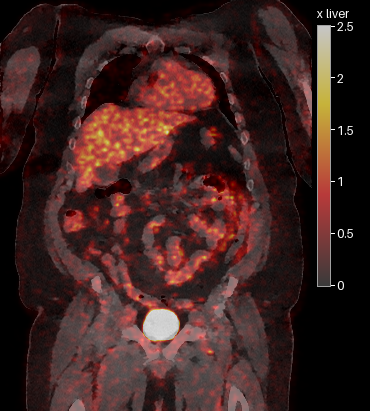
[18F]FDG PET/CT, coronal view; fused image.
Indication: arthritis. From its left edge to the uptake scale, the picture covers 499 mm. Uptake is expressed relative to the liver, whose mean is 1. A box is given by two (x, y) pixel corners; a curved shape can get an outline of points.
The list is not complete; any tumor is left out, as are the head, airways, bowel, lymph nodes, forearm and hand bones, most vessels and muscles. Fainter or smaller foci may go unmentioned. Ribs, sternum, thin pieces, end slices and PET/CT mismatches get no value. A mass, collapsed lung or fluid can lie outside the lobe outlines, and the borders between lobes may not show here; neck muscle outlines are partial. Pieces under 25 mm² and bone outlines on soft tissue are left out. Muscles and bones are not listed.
The plane lies in the front part of the trunk.
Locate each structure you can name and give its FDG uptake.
[{"structure": "bladder", "location": "(144, 307)-(177, 339)", "uptake": "peak above the display maximum of 2.5 x liver"}, {"structure": "gallbladder", "location": "(93, 162)-(118, 184)", "uptake": "about 0.4 x liver"}, {"structure": "liver", "location": "(73, 102)-(195, 191)", "uptake": "here 1.0 times the whole liver's mean"}, {"structure": "middle lobe of the right lung", "location": "(83, 72)-(130, 116)", "uptake": "about 0.1 x liver"}, {"structure": "upper lobe of the left lung", "location": "outline (182, 54) (199, 56) (218, 72) (223, 80) (229, 108) (233, 112) (235, 124) (220, 108) (220, 99) (212, 77) (193, 59)", "uptake": "about 0.1 x liver"}, {"structure": "upper lobe of the right lung", "location": "(98, 54)-(139, 75)", "uptake": "about 0.1 x liver"}, {"structure": "spleen", "location": "(229, 145)-(240, 160)"}, {"structure": "stomach with its contents", "location": "(140, 137)-(173, 171)", "uptake": "about 0.5 x liver; in or next to it: up to 2.4 x liver"}, {"structure": "heart muscle", "location": "(176, 70)-(213, 110)", "uptake": "about 0.7 x liver"}, {"structure": "right atrium", "location": "(131, 84)-(139, 93)"}, {"structure": "left ventricle", "location": "(185, 76)-(208, 104)", "uptake": "about 0.8 x liver"}, {"structure": "right ventricle", "location": "(143, 59)-(184, 110)", "uptake": "about 0.7 x liver"}, {"structure": "left external iliac or femoral artery", "location": "(192, 309)-(199, 315)"}, {"structure": "right iliac artery", "location": "(124, 304)-(131, 309)"}, {"structure": "left external iliac or femoral vein", "location": "(188, 310)-(196, 324)"}, {"structure": "right external iliac or femoral vein", "location": "(124, 309)-(135, 321)", "uptake": "about 0.7 x liver"}]